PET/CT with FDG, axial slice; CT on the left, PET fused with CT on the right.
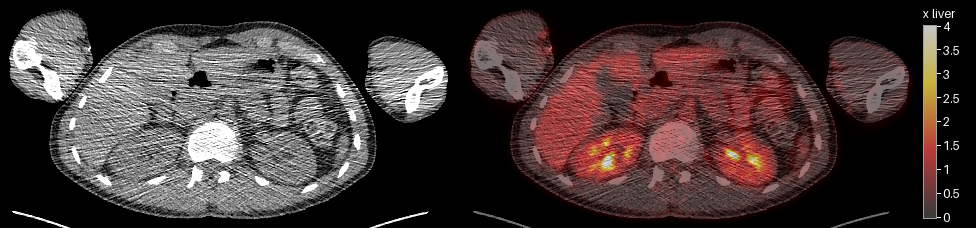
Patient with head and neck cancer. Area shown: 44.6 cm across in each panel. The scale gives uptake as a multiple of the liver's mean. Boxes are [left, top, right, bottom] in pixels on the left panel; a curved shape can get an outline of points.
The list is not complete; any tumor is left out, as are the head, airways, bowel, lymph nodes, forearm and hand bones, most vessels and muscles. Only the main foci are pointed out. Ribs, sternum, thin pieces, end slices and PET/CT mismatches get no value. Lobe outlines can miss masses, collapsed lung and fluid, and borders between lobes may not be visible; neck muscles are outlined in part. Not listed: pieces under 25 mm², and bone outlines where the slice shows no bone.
The slice passes through the abdomen.
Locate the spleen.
At [332, 135, 347, 166].
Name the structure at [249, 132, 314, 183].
Left kidney, mean uptake 1.5 times the liver's.
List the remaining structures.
Vertebrae (parts of two levels): [189, 122, 234, 161] and [189, 168, 201, 186] and [221, 171, 228, 179] and [219, 175, 225, 181]; mean uptake 0.8 times the liver's
Liver: [76, 55, 192, 168] and [191, 47, 270, 77]; here 0.9 times the whole liver's mean
Left ribs: [337, 84, 343, 95] and [350, 111, 355, 120] and [355, 135, 359, 148] and [339, 164, 347, 176] and [255, 177, 268, 185] and [302, 184, 317, 191]
Right kidney: [110, 130, 179, 178]; mean uptake 1.7 times the liver's
Aorta: [217, 104, 233, 122]; mean uptake 0.8 times the liver's
Pancreas: [231, 89, 268, 123] and [193, 90, 215, 103]; mean uptake 0.7 times the liver's
Stomach: [209, 58, 284, 92]; mean uptake 0.5 times the liver's
Right ribs: [99, 68, 111, 82] and [80, 97, 84, 106] and [70, 119, 74, 128] and [72, 148, 79, 162] and [98, 175, 110, 184] and [149, 176, 165, 183]
Right humerus: [13, 40, 61, 98]; mean uptake 0.1 times the liver's
Left adrenal gland: [248, 123, 256, 128]
Inferior vena cava: [174, 106, 196, 123]; mean uptake 0.8 times the liver's
Right deep back muscles: [136, 176, 206, 209]; mean uptake 0.2 times the liver's
Left deep back muscles: [218, 178, 289, 209]; mean uptake 0.2 times the liver's
Gallbladder: [150, 93, 162, 105]
Left humerus: [405, 66, 442, 113]; mean uptake 0.1 times the liver's
Increased uptake in or close to the left kidney lies at [264, 149, 278, 160] and [286, 153, 301, 170]; highest among them: peak above 4 times the liver's mean, the top of the scale. On PET there is increased uptake at [129, 147, 137, 154], [129, 152, 153, 171] and [163, 147, 169, 158], in or next to the right kidney (brightest of these: peak above 4 times the liver's mean, the top of the scale).